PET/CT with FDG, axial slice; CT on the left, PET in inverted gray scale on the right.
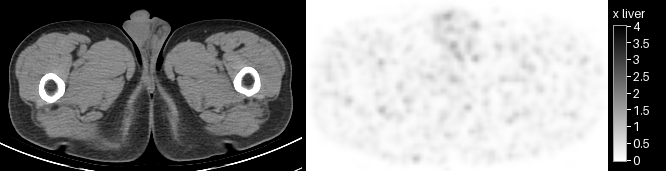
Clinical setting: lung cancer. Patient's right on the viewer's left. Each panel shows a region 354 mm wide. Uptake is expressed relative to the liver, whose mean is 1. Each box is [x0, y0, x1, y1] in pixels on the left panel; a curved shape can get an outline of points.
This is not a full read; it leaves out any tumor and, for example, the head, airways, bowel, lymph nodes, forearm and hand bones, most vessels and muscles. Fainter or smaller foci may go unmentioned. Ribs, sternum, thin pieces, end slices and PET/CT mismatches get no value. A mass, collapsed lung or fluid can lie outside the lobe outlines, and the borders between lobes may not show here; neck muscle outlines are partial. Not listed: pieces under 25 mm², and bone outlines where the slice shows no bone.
Upper thighs.
[{"structure": "left gluteus maximus", "location": "[211, 104, 263, 134]", "uptake": "mean uptake 0.2 times the liver's"}, {"structure": "right gluteus maximus", "location": "[38, 109, 99, 141]", "uptake": "mean uptake 0.2 times the liver's"}, {"structure": "left femur", "location": "[234, 67, 260, 96]", "uptake": "mean uptake 0.1 times the liver's"}, {"structure": "right femur", "location": "[39, 73, 64, 102]", "uptake": "mean uptake 0.1 times the liver's"}]